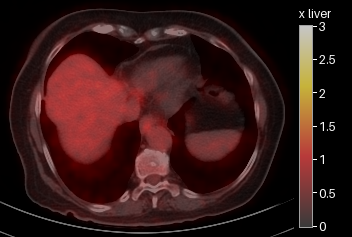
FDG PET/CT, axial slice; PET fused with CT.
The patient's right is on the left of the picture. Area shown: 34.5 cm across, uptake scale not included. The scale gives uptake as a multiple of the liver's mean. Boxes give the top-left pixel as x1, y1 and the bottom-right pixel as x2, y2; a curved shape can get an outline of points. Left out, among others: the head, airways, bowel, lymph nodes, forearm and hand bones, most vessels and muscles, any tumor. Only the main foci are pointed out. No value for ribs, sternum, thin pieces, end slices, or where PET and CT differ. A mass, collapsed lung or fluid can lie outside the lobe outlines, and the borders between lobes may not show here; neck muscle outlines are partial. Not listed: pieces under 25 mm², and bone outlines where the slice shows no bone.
Lower chest and upper abdomen.
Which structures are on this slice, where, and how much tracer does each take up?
Liver x1=46 y1=55 x2=124 y2=155: here 0.9 times the whole liver's mean. Left lower lobe outline 240,72 246,79 254,109 254,147 245,167 231,181 211,191 194,191 171,163 174,132 167,124 176,113 183,111 184,147 189,155 202,163 216,163 232,154 243,136 247,116 234,88 216,79 221,75: mean uptake 0.2 times the liver's. The right lower lobe is at x1=41 y1=104 x2=138 y2=203, mean uptake 0.3 times the liver's. Right middle lobe x1=47 y1=32 x2=137 y2=76: mean uptake 0.2 times the liver's. The left upper lobe is at x1=192 y1=36 x2=241 y2=81, mean uptake 0.1 times the liver's. The spleen is at x1=188 y1=129 x2=234 y2=158. Myocardium at x1=158 y1=65 x2=190 y2=113. Right ventricle, x1=125 y1=57 x2=176 y2=95, mean uptake 0.4 times the liver's. Aorta, x1=147 y1=125 x2=172 y2=149, mean uptake 0.7 times the liver's. Inferior vena cava x1=121 y1=101 x2=140 y2=121: mean uptake 0.8 times the liver's. Left deep back muscles, x1=159 y1=193 x2=197 y2=209, mean uptake 0.3 times the liver's. The right deep back muscles are at x1=117 y1=195 x2=150 y2=213, mean uptake 0.3 times the liver's. Vertebrae (parts of two levels) at x1=132 y1=150 x2=178 y2=200 and x1=152 y1=196 x2=156 y2=206. The right ribs are at x1=46 y1=44 x2=61 y2=63 and x1=36 y1=94 x2=40 y2=117 and x1=44 y1=146 x2=54 y2=174 and x1=120 y1=191 x2=130 y2=201 and x1=91 y1=205 x2=110 y2=211. The left ribs are at x1=214 y1=41 x2=229 y2=51 and x1=244 y1=68 x2=252 y2=84 and x1=254 y1=102 x2=258 y2=119 and x1=236 y1=150 x2=256 y2=183 and x1=182 y1=189 x2=196 y2=197.